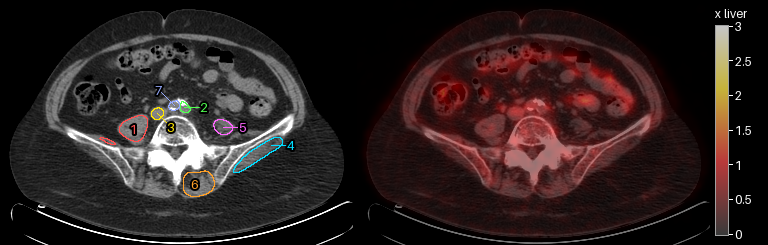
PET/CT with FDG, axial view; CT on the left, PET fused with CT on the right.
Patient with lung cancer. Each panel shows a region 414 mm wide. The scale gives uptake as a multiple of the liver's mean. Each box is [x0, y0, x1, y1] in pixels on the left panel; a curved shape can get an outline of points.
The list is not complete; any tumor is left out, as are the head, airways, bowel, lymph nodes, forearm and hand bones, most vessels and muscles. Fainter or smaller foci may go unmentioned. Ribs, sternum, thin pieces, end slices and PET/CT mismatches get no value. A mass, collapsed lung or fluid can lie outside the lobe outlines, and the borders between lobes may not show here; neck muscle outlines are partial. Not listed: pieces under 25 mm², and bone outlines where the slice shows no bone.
Level of the iliac crests.
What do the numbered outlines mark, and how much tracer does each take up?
1: right psoas and iliacus, mean uptake 0.5 times the liver's
2: left common iliac artery
3: right common iliac vein
4: left gluteus medius, mean uptake 0.3 times the liver's
5: left psoas, mean uptake 0.3 times the liver's
6: left deep back muscles, mean uptake 0.3 times the liver's
7: right common iliac artery
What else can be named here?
Right deep back muscles: [136, 166, 171, 196]; mean uptake 0.3 times the liver's
Right gluteus medius: outline 77,143 88,144 101,152 111,162 115,172 79,149 76,146
Left ilium: outline 289,116 292,116 293,121 287,132 272,136 248,149 233,164 223,181 217,181 215,171 232,146 258,137; mean uptake 0.6 times the liver's
Right ilium: outline 68,129 118,148 132,170 131,183 125,182 117,167 101,151 90,143 72,138 68,135; mean uptake 0.6 times the liver's
Sacrum: [199, 146, 226, 158] and [125, 148, 142, 158]
Vertebra: [150, 116, 205, 184]; mean uptake 0.7 times the liver's